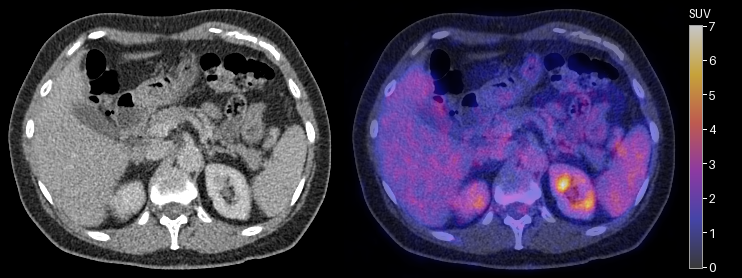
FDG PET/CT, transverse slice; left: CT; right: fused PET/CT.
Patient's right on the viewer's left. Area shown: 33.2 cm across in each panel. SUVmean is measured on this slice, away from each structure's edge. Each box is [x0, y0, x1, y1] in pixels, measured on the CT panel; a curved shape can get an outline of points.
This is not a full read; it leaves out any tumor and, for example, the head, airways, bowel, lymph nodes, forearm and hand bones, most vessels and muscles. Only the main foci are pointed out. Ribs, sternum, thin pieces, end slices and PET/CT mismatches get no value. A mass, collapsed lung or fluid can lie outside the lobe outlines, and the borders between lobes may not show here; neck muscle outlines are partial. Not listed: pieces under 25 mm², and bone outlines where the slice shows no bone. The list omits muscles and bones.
The slice passes through the abdomen.
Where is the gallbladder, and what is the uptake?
At [72, 102, 112, 135]; SUVmean 2.1, similar to the liver.
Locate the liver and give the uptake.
At [33, 53, 129, 226] and [125, 53, 154, 58]; SUVmean 2.2.
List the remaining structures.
Pancreas: [149, 107, 214, 135] and [227, 143, 261, 169]; SUVmean 1.4, below the liver
Stomach: [130, 59, 197, 109]; SUVmean 1.5, below the liver
Right kidney: [109, 180, 144, 219]; SUVmean 3.1, above the liver
Left adrenal gland: [207, 145, 228, 155]
Spleen: [253, 125, 306, 215]; SUVmean 2.7, above the liver
Left kidney: [205, 163, 251, 219]; SUVmean 3.5, above the liver
Aorta: [176, 147, 203, 170]; SUVmean 2.3, similar to the liver
Inferior vena cava: [144, 140, 169, 159]; SUVmean 2.3, similar to the liver
Portal and splenic vein: [150, 122, 175, 136] and [195, 122, 211, 141]
Increased uptake in or close to the left kidney lies at [212, 175, 227, 191] and [229, 193, 249, 209]; highest among them: peak above SUV 7, the top of the scale.